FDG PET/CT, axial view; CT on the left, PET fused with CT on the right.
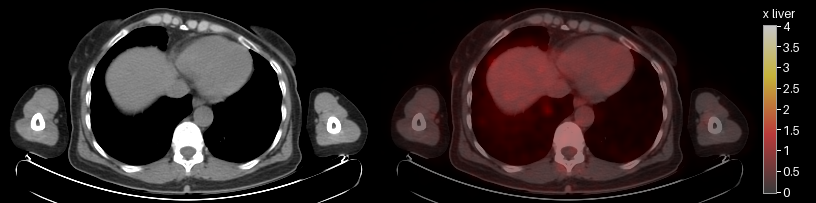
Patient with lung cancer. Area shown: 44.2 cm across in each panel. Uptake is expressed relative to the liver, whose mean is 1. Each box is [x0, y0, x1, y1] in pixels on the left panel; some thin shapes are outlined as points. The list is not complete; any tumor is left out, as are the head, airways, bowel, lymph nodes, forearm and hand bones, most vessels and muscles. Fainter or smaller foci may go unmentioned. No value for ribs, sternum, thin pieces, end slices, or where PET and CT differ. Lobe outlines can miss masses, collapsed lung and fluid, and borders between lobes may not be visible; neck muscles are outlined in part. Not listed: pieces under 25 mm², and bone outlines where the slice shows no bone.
Lower chest and upper abdomen.
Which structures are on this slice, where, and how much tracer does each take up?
| Structure | Location | Uptake |
|---|---|---|
| liver | [106, 48, 174, 104] | here 0.8 times the whole liver's mean |
| left lower lobe | [204, 63, 281, 162] | mean uptake 0.2 times the liver's |
| right lower lobe | [91, 54, 191, 164] | mean uptake 0.4 times the liver's |
| right middle lobe | [107, 27, 167, 54] | - |
| left upper lobe | [251, 51, 268, 67] | - |
| myocardium | outline 233,44 238,44 249,52 252,59 250,75 235,93 222,98 210,96 202,89 200,76 221,51 | - |
| left ventricle | [213, 49, 247, 88] | mean uptake 0.7 times the liver's |
| right ventricle | [177, 36, 233, 75] | mean uptake 0.6 times the liver's |
| aorta | [193, 106, 213, 126] | mean uptake 0.6 times the liver's |
| inferior vena cava | [164, 80, 188, 98] | mean uptake 0.7 times the liver's |
| left deep back muscles | [192, 161, 234, 179] | mean uptake 0.3 times the liver's |
| right deep back muscles | [144, 162, 183, 181] | mean uptake 0.3 times the liver's |
| left humerus | [327, 117, 340, 133] | - |
| right humerus | [31, 113, 44, 130] | - |
| vertebrae (parts of two levels) | [173, 123, 203, 158] and [175, 159, 201, 171] | - |
| right ribs | [108, 31, 126, 46] and [87, 67, 93, 82] and [86, 91, 90, 104] and [86, 115, 90, 128] and [94, 142, 106, 157] and [121, 166, 140, 171] | - |
| left ribs | [240, 38, 257, 50] and [270, 61, 280, 74] and [280, 82, 285, 95] and [281, 106, 285, 120] and [274, 128, 282, 144] and [242, 160, 257, 168] | - |